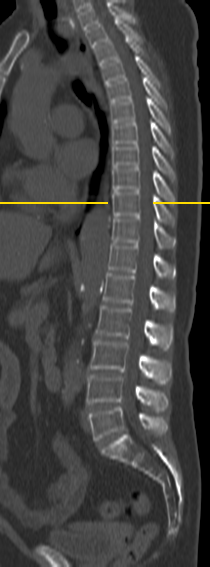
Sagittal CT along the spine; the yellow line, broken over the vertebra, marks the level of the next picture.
The slice is at T10.
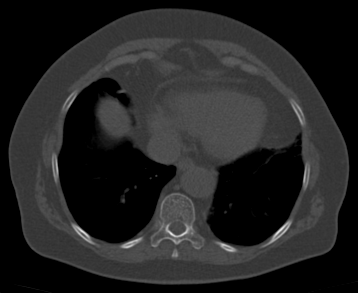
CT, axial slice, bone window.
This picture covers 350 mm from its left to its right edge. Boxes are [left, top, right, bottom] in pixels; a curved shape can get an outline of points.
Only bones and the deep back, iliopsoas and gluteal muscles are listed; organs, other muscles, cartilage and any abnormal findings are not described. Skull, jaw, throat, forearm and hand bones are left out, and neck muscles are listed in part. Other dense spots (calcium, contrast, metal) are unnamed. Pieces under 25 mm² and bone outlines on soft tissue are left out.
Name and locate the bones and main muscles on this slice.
The part of T9 is at [172, 249, 177, 256]. T10 vertebra at [150, 194, 203, 248]. Left 7th rib: [289, 98, 303, 123]. Left 8th rib at [303, 161, 310, 188]. Left 9th rib at [263, 218, 293, 247]. Left 10th rib: [217, 242, 237, 251]. Right 7th rib: [63, 91, 77, 110]. The right 8th rib is at [52, 152, 57, 180]. Right 9th rib at [70, 221, 94, 244]. Right 10th rib: [120, 237, 142, 248]. Left deep back muscles at [181, 245, 229, 264]. Right deep back muscles: [126, 243, 171, 259].